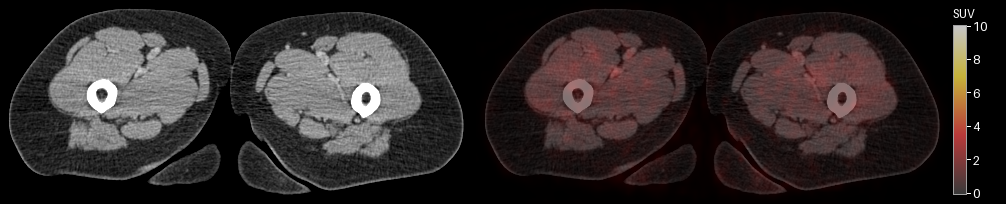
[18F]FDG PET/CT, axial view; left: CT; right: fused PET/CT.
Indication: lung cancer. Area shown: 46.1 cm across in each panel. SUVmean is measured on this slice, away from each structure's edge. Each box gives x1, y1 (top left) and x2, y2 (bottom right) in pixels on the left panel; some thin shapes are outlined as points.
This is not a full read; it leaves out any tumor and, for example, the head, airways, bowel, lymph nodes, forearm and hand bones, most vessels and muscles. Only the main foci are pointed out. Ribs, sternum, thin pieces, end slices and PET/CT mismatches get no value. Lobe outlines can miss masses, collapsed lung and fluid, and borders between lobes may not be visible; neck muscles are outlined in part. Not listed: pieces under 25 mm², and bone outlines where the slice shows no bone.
Upper thighs.
The left gluteus maximus is at x1=332 y1=125 x2=384 y2=152, mean SUV 0.5. Right gluteus maximus, x1=78 y1=123 x2=117 y2=147, mean SUV 0.7. Left femur, x1=351 y1=83 x2=380 y2=116, mean SUV 0.8. Right femur x1=87 y1=79 x2=116 y2=112: mean SUV 0.9.